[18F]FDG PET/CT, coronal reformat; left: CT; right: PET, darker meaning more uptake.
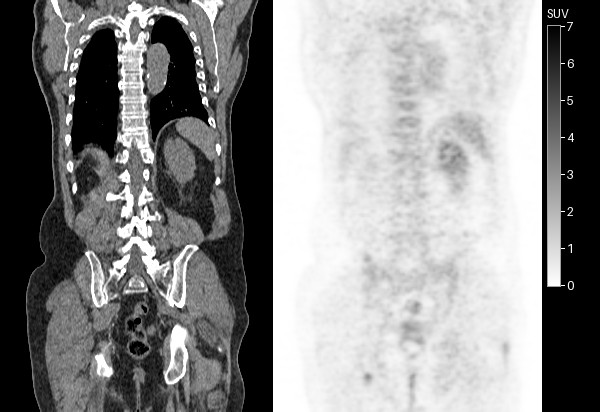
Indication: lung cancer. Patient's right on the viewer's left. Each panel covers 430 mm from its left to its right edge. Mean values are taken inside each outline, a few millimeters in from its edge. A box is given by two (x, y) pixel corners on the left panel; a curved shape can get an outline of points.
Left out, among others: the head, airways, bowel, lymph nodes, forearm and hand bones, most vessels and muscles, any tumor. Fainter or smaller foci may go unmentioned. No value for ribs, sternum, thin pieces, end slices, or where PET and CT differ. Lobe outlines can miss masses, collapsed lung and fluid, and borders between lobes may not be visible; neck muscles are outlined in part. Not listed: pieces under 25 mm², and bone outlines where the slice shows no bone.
The plane lies in the back part of the trunk.
Structures:
Left kidney: (163, 139)-(194, 183); mean SUV 2.5
Lower lobe of the left lung: (150, 54)-(206, 139); mean SUV 0.8
Lower lobe of the right lung: (72, 45)-(117, 154); mean SUV 0.8
Upper lobe of the left lung: (151, 17)-(194, 59); mean SUV 0.6
Upper lobe of the right lung: (82, 30)-(114, 55); mean SUV 0.8
Spleen: (176, 118)-(214, 158); mean SUV 2.0
Aorta: (146, 43)-(169, 95); mean SUV 1.7
Left paraspinal muscles: (152, 228)-(165, 246) and (141, 0)-(153, 5)
Right paraspinal muscles: (91, 210)-(123, 261) and (109, 0)-(126, 16); mean SUV 0.7
Left gluteus maximus: (203, 313)-(231, 345) and (207, 390)-(222, 411); mean SUV 0.6
Right gluteus maximus: (47, 279)-(92, 411); mean SUV 0.5
Left gluteus medius: (187, 253)-(229, 321); mean SUV 0.6
Right gluteus medius: (74, 255)-(90, 293); mean SUV 0.6
Left pelvic bone: (163, 326)-(187, 383); mean SUV 1.1
Left iliac bone: (168, 243)-(196, 306); mean SUV 1.4
Right iliac bone: (85, 251)-(104, 306); mean SUV 1.4
Right ischium: (96, 354)-(111, 375); mean SUV 0.9
Sacrum: (146, 262)-(169, 299) and (103, 268)-(125, 302) and (123, 277)-(147, 293); mean SUV 1.2
Left scapula: outline (192, 0) (221, 0) (222, 2) (222, 5) (217, 7) (212, 22) (217, 52) (217, 91) (213, 89) (217, 83) (215, 74) (217, 60) (211, 24) (206, 11); mean SUV 1.0
Right scapula: outline (51, 0) (56, 0) (56, 1) (57, 2) (57, 5) (58, 6) (58, 8) (59, 9) (59, 12) (61, 15) (61, 18) (62, 19) (62, 20) (65, 22) (70, 22) (71, 21) (78, 21) (79, 20) (79, 19) (80, 19) (81, 18) (82, 15) (83, 15) (83, 18) (82, 19) (82, 20) (81, 20) (80, 21) (80, 23) (80, 22) (79, 21) (77, 21) (76, 22) (76, 23) (76, 22) (75, 21) (74, 21) (73, 22) (72, 25) (71, 25) (71, 24) (70, 23) (67, 28) (67, 31) (65, 34) (65, 38) (67, 41) (67, 46) (68, 47) (68, 51) (67, 52) (67, 61) (66, 62) (67, 65) (65, 67) (65, 68) (64, 68) (64, 66) (65, 65) (65, 56) (66, 55) (66, 52) (67, 51) (67, 47) (66, 46) (66, 43) (65, 42) (65, 24) (64, 23) (63, 23) (63, 21) (62, 20) (61, 20) (60, 17) (59, 16) (58, 16) (56, 11) (55, 10) (54, 10) (54, 7) (51, 3)
Vertebrae (parts of 17 levels): (129, 2)-(140, 10) and (126, 6)-(156, 21) and (113, 17)-(130, 29) and (139, 21)-(145, 27) and (122, 30)-(128, 38) and (135, 32)-(144, 46) and (121, 45)-(142, 61) and (120, 60)-(142, 72) and (119, 73)-(142, 83) and (120, 86)-(144, 98) and (121, 101)-(147, 113) and (122, 116)-(147, 130) and (122, 133)-(147, 147) and (141, 148)-(149, 162) and (123, 150)-(126, 162) and (117, 169)-(130, 181) and (143, 169)-(148, 179) and outline (125, 185) (128, 187) (128, 194) (133, 197) (133, 205) (128, 216) (126, 216) (126, 199) (106, 198) (108, 193) (118, 195) and (137, 185)-(152, 205) and (120, 206)-(124, 216) and outline (145, 206) (147, 206) (149, 215) (154, 215) (158, 212) (161, 215) (159, 220) (154, 220) (153, 218) (150, 220) (148, 218) (145, 219) (145, 233) (147, 234) (145, 237) (136, 226) (131, 228) (130, 235) (124, 235) (123, 237) (121, 228) (128, 225) (134, 215) (140, 221) (145, 218) (143, 216) (143, 208) and (139, 208)-(142, 218) and (148, 227)-(151, 235) and (117, 228)-(120, 235) and (123, 236)-(150, 254) and outline (153, 245) (155, 247) (155, 252) (153, 256) (150, 257) (152, 261) (148, 267) (143, 261) (142, 257) (148, 257) (151, 254) and (115, 255)-(128, 269); mean SUV 1.8
Right ribs: (90, 15)-(111, 27) and (115, 30)-(121, 36) and (81, 36)-(88, 42) and (118, 41)-(122, 50) and (74, 49)-(81, 57) and (118, 56)-(119, 61) and (71, 64)-(76, 70) and (70, 79)-(75, 85) and (69, 96)-(73, 104) and (66, 114)-(70, 124) and (117, 133)-(120, 141) and (66, 135)-(69, 143) and (116, 154)-(121, 162) and (68, 161)-(72, 171) and (73, 182)-(76, 192)
Left ribs: outline (157, 7) (164, 7) (168, 11) (172, 11) (173, 13) (181, 15) (186, 23) (179, 20) (175, 16) (171, 16) (170, 14) (156, 12) and (148, 19)-(152, 23) and (190, 32)-(194, 40) and (145, 32)-(148, 40) and (195, 47)-(199, 53) and (196, 60)-(201, 66) and (198, 71)-(203, 80) and (199, 84)-(205, 91) and (203, 97)-(206, 106) and (207, 118)-(213, 126) and (216, 144)-(219, 153) and (150, 154)-(153, 162) and (215, 176)-(218, 184)